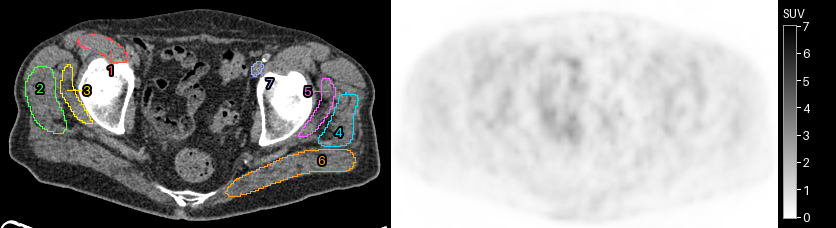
18F-FDG PET/CT, axial slice; CT on the left, PET in inverted gray scale on the right.
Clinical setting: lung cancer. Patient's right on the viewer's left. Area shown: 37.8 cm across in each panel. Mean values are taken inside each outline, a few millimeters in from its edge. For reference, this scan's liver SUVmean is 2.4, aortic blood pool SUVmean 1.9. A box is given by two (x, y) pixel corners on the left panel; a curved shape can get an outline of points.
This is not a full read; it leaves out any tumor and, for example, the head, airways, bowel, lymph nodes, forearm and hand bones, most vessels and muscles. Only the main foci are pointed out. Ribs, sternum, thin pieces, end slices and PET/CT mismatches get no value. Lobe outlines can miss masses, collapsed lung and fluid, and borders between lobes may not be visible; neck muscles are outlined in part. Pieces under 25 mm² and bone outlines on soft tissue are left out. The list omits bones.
Pelvic level.
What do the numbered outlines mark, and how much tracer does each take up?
1: right iliopsoas, SUVmean about 0.9
2: right gluteus medius, SUVmean about 0.9
3: right gluteus minimus, SUVmean about 0.7
4: left gluteus medius, SUVmean about 0.9
5: left gluteus minimus, SUVmean about 0.6
6: left gluteus maximus, SUVmean about 0.6
7: left external iliac or femoral vein
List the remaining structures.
Left external iliac or femoral artery: (262, 52)-(270, 62)
Right external iliac or femoral artery: (127, 46)-(133, 53)
Right external iliac or femoral vein: (131, 54)-(140, 65)
Right gluteus maximus: outline (37, 132) (101, 147) (149, 180) (160, 191) (160, 197) (147, 196) (79, 163) (40, 156) (33, 146); SUVmean about 0.7
Left iliopsoas: (267, 46)-(320, 71); SUVmean about 0.9